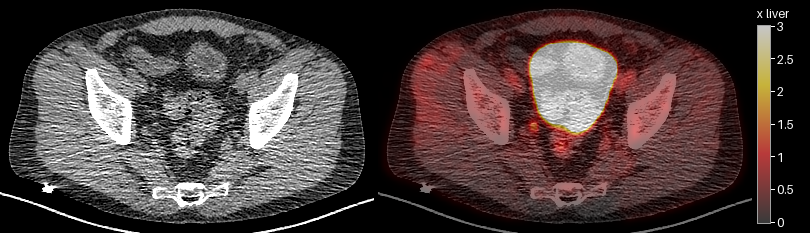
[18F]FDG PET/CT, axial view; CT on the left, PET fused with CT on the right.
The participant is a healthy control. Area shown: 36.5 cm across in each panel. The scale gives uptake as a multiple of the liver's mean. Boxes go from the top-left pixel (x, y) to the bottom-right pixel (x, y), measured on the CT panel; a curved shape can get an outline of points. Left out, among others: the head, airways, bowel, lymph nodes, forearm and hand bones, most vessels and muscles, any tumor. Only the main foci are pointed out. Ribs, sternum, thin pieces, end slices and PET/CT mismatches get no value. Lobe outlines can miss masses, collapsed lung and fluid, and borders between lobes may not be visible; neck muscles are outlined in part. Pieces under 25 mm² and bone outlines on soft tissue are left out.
Pelvic level.
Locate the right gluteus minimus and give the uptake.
Outline (70, 67) (78, 74) (81, 101) (103, 131) (104, 138) (88, 132) (65, 101) (64, 73); about 0.4 x liver.
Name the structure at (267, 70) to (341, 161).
Left gluteus medius, about 0.3 x liver.
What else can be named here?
Left external iliac vein: (235, 71) to (249, 92)
Right iliac bone: (85, 68) to (131, 144); about 0.6 x liver
Left gluteus maximus: (227, 145) to (334, 209); about 0.2 x liver
Left external iliac artery: (249, 67) to (258, 76)
Sacrum: (153, 182) to (228, 206); about 0.4 x liver
Right gluteus medius: (35, 68) to (87, 150); about 0.6 x liver
Right iliopsoas muscle: (79, 51) to (132, 95); about 0.4 x liver
Left gluteus minimus: outline (307, 74) (314, 76) (311, 109) (289, 135) (282, 137) (295, 115) (302, 77); about 0.3 x liver
Right external iliac vein: (133, 74) to (146, 92)
Left iliac bone: (249, 73) to (297, 149); about 0.6 x liver
Right external iliac or femoral artery: (125, 67) to (135, 76)
Right gluteus maximus: (41, 142) to (152, 209); about 0.2 x liver
Left iliopsoas muscle: (247, 50) to (303, 96); about 0.4 x liver
Bladder: (186, 43) to (225, 81); peak above the display maximum of 3 x liver
On PET there is increased uptake at (152, 42) to (238, 132), in or next to the bladder (peak above the display maximum of 3 x liver). The bladder's area of uptake on PET is larger than its outline on the CT.